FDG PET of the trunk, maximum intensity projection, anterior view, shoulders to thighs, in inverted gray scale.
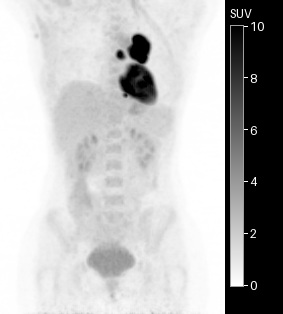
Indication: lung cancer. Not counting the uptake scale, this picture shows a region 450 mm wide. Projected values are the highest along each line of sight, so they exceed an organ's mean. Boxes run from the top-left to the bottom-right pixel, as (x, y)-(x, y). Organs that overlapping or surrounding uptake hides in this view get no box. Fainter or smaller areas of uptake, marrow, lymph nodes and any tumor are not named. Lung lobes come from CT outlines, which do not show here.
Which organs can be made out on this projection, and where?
Heart, (96, 50)-(158, 107), peak above SUV 10, the top of the scale. The liver is at (51, 81)-(142, 155), projected value about SUV 2.1. The spleen is at (126, 95)-(173, 140), projected value about SUV 1.7. Left kidney, (124, 119)-(160, 176), peak SUV 3.8 in this picture. Right kidney, (69, 127)-(108, 183), peak SUV 4.1 in this picture. Urinary bladder (86, 244)-(136, 281): peak SUV 4.2 in this picture.
An area of increased uptake lies in the chest, left of the midline, covering (114, 32)-(152, 64); peak above SUV 10, the top of the scale. Focal uptake in the chest, left of the midline, at (121, 92)-(127, 98): peak SUV 9.0 in this picture.